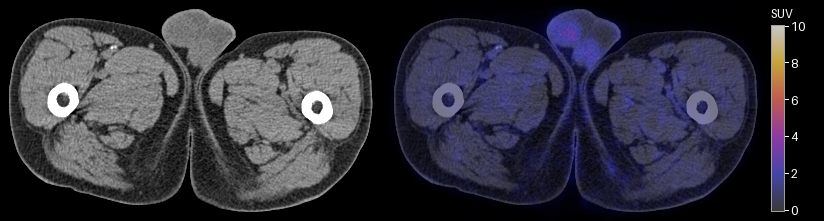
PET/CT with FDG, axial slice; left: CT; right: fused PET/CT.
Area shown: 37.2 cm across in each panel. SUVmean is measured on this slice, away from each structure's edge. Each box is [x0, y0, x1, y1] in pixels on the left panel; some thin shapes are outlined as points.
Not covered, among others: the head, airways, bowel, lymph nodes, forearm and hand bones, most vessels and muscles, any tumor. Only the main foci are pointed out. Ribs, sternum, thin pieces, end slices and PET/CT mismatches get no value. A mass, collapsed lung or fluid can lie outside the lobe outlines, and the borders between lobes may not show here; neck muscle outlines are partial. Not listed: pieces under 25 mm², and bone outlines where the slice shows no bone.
Level of the upper thighs, below the pelvic bones.
The left gluteus maximus is at [266, 141, 325, 187], SUVmean 0.7. Right gluteus maximus, [52, 130, 116, 178], SUVmean 0.6. Left femur [301, 91, 332, 124]: SUVmean 0.8. Right femur [47, 83, 78, 117]: SUVmean 0.7.